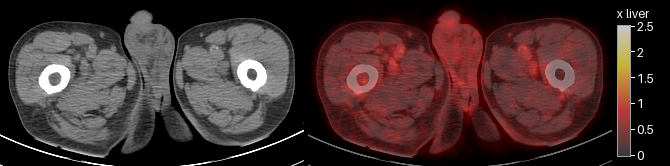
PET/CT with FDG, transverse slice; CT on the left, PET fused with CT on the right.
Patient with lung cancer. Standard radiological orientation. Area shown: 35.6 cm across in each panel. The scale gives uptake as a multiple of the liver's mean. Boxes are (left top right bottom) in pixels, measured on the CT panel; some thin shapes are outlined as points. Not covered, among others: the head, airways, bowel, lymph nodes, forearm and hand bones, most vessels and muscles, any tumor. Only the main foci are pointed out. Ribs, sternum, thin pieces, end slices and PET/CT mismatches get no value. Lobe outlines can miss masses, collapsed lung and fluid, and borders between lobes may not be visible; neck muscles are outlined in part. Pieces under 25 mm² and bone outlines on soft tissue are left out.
Upper thighs.
The left gluteus maximus is at (238 113 259 128). Right gluteus maximus (54 119 106 141): mean uptake 0.5 times the liver's. Left femur, (237 59 266 90), mean uptake 0.2 times the liver's. Right femur, (39 64 69 93), mean uptake 0.5 times the liver's.